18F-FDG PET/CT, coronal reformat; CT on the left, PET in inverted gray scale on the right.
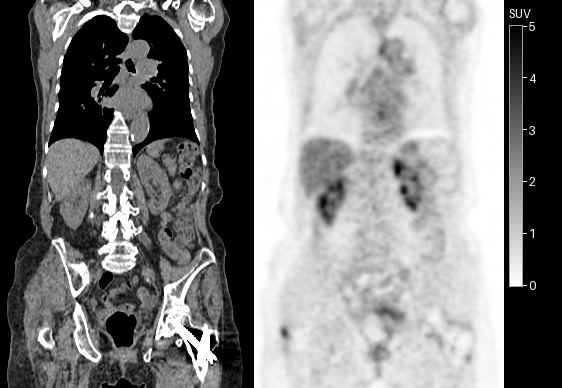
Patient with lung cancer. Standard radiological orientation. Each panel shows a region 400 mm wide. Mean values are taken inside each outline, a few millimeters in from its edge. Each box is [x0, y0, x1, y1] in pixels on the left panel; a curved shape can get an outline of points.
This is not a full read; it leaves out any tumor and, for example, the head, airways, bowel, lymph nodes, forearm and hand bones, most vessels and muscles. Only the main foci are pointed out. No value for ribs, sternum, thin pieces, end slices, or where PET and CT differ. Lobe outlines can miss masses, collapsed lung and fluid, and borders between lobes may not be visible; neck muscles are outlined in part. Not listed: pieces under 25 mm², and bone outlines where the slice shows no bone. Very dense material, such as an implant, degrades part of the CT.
The plane lies in the middle of the trunk.
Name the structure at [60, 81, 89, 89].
Right middle lobe.
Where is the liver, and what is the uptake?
At [46, 139, 99, 200]; SUVmean 2.4.
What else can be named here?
Left gluteus minimus: [186, 274, 201, 320]; SUVmean 0.8
Left iliac vein: [142, 264, 155, 282]
Sacrum: [101, 259, 133, 273] and [86, 272, 87, 278]; SUVmean 1.4
Left lower lobe: [133, 99, 197, 155]; SUVmean 0.6
Left psoas: outline 133,178 136,178 141,189 141,194 143,195 144,203 146,204 146,211 148,212 148,220 146,222 142,218 142,208 136,198
Vertebrae (parts of 10 levels): [128, 0, 151, 8] and [114, 2, 126, 8] and [114, 9, 135, 31] and [110, 112, 126, 128] and [104, 129, 129, 147] and [104, 150, 130, 168] and [121, 169, 129, 181] and [105, 171, 110, 181] and [98, 186, 115, 215] and [121, 186, 132, 203] and [102, 202, 107, 213] and outline 126,202 129,202 133,208 137,208 137,213 135,215 130,213 127,216 125,226 117,218 115,228 110,231 110,217 116,212 120,212 125,216 and [123, 206, 124, 211] and [90, 212, 93, 216] and [122, 219, 140, 237] and [100, 221, 116, 239] and [98, 242, 136, 260]; SUVmean 1.5
Left gluteus medius: [202, 264, 220, 318]; SUVmean 0.6
Right gluteus medius: [35, 246, 64, 320]; SUVmean 0.8
Right femur: [38, 328, 53, 348]; SUVmean 0.4
Right clavicle: [75, 0, 89, 5]
Left femur: [166, 311, 214, 381] and [214, 332, 217, 340]; SUVmean 0.7
Left kidney: [136, 156, 170, 213]; SUVmean 3.1
Right kidney: [59, 180, 91, 228]; SUVmean 3.3
Left ischium: [144, 347, 150, 361]
Right ilium and ischium: outline 53,238 61,238 62,240 62,243 64,247 64,254 66,255 66,260 68,262 69,262 70,264 82,264 82,273 83,274 84,272 85,272 85,278 86,279 85,281 85,284 83,285 82,287 82,290 78,292 77,295 75,296 74,299 75,301 77,302 78,305 80,306 80,310 82,311 82,316 83,318 85,319 85,325 86,326 87,333 89,337 89,340 91,344 93,345 95,350 99,352 100,354 99,361 92,361 91,359 88,359 88,358 86,357 85,355 83,355 83,354 78,350 78,347 75,342 75,339 73,335 74,333 74,330 75,329 75,324 73,320 73,317 72,316 73,309 75,305 75,300 70,291 70,289 69,288 69,283 68,282 68,279 67,278 67,274 65,273 65,268 59,256 59,253 57,249 55,248 55,247 53,245 53,244 51,243 51,240 52,240; SUVmean 1.0
Left ilium and acetabulum: outline 203,247 207,247 211,251 214,261 204,265 188,283 183,298 184,305 188,307 187,314 182,314 181,312 172,314 166,321 171,333 167,336 161,335 156,338 156,330 161,316 161,309 163,308 164,287 174,283 180,277 186,276 196,267; SUVmean 0.9
Right iliacus: [67, 246, 78, 260]
Right upper lobe: [60, 15, 127, 80]; SUVmean 0.6
Left ribs: [150, 4, 156, 8] and [175, 30, 181, 36] and [187, 51, 190, 59] and [189, 66, 192, 74] and [189, 79, 192, 85] and [189, 94, 192, 100] and [191, 111, 195, 119] and [196, 131, 199, 140] and [202, 156, 205, 164] and [202, 184, 204, 190]
Left clavicle: [163, 0, 170, 8]
Left atrium: [114, 86, 141, 111]; SUVmean 2.1
Right lower lobe: [49, 75, 113, 153] and [109, 88, 115, 95]; SUVmean 0.6
Right gluteus maximus: [25, 277, 38, 329] and [45, 366, 54, 381]; SUVmean 0.9
Aorta: [130, 114, 148, 143] and [130, 41, 148, 55]; SUVmean 1.9
Right deep back muscles: [109, 0, 115, 3]
Left scapula: [188, 13, 203, 31] and [172, 0, 178, 8]; SUVmean 1.3
Left humerus: [189, 0, 214, 23]; SUVmean 0.6
Left iliopsoas: [161, 253, 198, 282]; SUVmean 0.9
Pancreas: [163, 159, 176, 175]; SUVmean 2.1
Right ribs: outline 100,9 101,11 106,11 107,13 111,13 111,14 113,15 114,18 113,16 109,16 108,14 95,14 94,16 92,16 91,18 88,18 87,20 83,21 82,23 79,23 78,25 79,21 80,21 81,19 83,18 83,17 85,17 86,15 88,14 88,13 92,13 93,11 99,11 and [65, 39, 69, 48] and [59, 56, 62, 65] and [57, 69, 60, 78] and [55, 84, 58, 93] and [54, 103, 58, 111] and [50, 122, 52, 130] and [45, 142, 47, 153] and [43, 169, 45, 177] and [48, 193, 50, 200]
Spleen: [147, 141, 163, 156]; SUVmean 2.2
Right scapula: [53, 2, 82, 38]; SUVmean 0.9
Pulmonary artery: [137, 60, 151, 72]; SUVmean 1.8
Left upper lobe: [133, 15, 188, 106]; SUVmean 0.6
On PET there is increased uptake at [141, 161, 147, 173], [147, 187, 151, 192] and [153, 201, 160, 207], in or next to the left kidney (brightest of these: peak above SUV 5, the top of the scale). On PET there is increased uptake at [66, 197, 72, 209], [70, 212, 72, 215] and [83, 182, 86, 188], in or next to the right kidney (highest among them: peak SUV 4.9 in this picture).